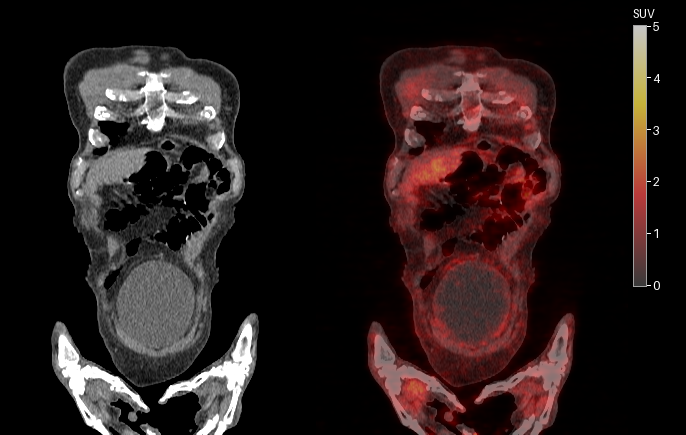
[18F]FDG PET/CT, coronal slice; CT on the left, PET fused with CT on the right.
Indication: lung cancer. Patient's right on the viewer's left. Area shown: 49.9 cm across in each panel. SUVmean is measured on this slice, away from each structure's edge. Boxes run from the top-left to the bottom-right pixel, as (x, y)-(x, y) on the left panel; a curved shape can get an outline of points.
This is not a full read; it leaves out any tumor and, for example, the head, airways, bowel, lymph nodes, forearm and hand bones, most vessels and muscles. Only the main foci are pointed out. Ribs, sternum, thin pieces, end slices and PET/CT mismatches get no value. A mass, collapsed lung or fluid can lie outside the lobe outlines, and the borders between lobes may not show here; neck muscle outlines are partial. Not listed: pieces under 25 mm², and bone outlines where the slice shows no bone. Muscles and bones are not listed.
The plane lies in the front part of the trunk.
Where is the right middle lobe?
At (100, 122)-(126, 143) and (95, 148)-(105, 153).
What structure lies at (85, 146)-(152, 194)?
Liver, SUVmean 1.8.
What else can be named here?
Urinary bladder: (114, 264)-(196, 346); peak SUV 1.8 in this picture
Stomach: (126, 139)-(177, 183); SUVmean 0.2